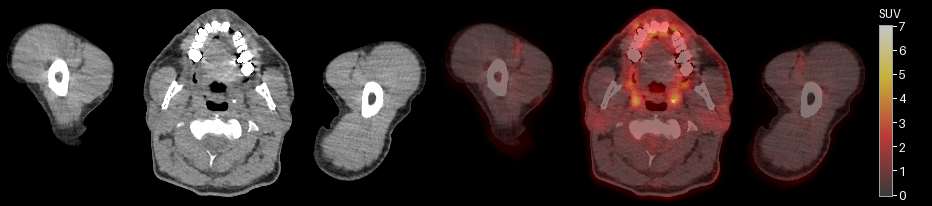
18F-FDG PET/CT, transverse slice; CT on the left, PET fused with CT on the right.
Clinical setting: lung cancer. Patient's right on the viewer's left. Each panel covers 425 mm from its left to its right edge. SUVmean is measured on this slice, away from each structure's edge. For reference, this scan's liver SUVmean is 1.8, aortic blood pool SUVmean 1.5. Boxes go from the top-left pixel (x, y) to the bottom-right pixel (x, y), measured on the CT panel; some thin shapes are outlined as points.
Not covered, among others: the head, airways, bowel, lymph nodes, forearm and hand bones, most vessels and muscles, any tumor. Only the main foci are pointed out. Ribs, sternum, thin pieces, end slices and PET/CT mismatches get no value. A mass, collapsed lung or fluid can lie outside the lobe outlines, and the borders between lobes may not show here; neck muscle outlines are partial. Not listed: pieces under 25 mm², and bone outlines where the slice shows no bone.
Level of the upper cervical spine.
On this slice:
- Left humerus: (362, 81) to (382, 117); SUVmean 0.3
- Right humerus: (48, 58) to (68, 95); SUVmean 0.6
- Cervical vertebrae (parts of two levels): (229, 120) to (240, 137) and (195, 120) to (227, 137) and (191, 122) to (196, 133) and (249, 122) to (257, 130)
Focal uptake at the level of the upper neck, right of the midline, in front of the spine, at (186, 74) to (201, 106): peak SUV 4.2 in this picture. There is a focus of increased uptake at the level of the upper neck, left of the midline, in front of the spine (peak SUV 4.2 in this picture), at (229, 78) to (249, 104). A focus of increased uptake lies at the level of the upper neck, over 4 cm in front of the spine, near the midline, at (201, 23) to (243, 45); peak SUV 3.6 in this picture. Focal uptake at the level of the upper neck, over 4 cm in front of the spine, at (192, 18) to (210, 31): peak SUV 3.0 in this picture.